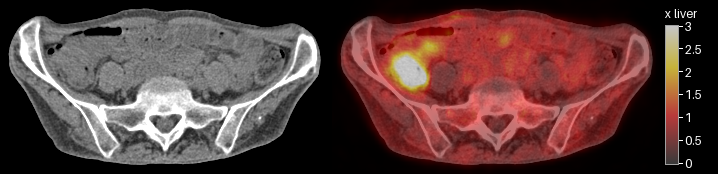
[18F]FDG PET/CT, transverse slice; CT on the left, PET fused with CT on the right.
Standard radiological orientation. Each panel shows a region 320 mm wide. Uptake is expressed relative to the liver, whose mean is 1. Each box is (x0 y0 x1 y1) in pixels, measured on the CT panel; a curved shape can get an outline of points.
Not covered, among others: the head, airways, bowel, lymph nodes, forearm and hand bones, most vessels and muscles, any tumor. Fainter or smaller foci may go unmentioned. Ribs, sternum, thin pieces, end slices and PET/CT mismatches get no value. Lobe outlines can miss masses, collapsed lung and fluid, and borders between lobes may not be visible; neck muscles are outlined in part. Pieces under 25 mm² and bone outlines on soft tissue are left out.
Pelvis.
On this slice:
Right iliac artery: (124 62 134 72)
Left iliac vein: (190 75 207 90); mean uptake 0.8 times the liver's
Right iliac vein: (124 73 137 88)
Left deep back muscles: (172 136 214 161); mean uptake 0.6 times the liver's
Right deep back muscles: (119 137 158 163); mean uptake 0.7 times the liver's
Right gluteus maximus: (72 134 92 149)
Left gluteus medius: outline 301,77 306,78 300,86 279,102 254,130 241,132 253,108 279,88; mean uptake 0.8 times the liver's
Right gluteus medius: outline 18,65 68,103 85,120 91,138 82,136 61,118 39,90 19,75; mean uptake 0.7 times the liver's
Left psoas: (202 63 229 89); mean uptake 0.6 times the liver's
Left iliacus: (230 90 262 102)
Right psoas: (99 62 123 90); mean uptake 0.5 times the liver's
Right iliacus: (70 90 97 101)
Left ilium: outline 301,33 314,40 314,66 276,87 250,107 240,122 231,150 224,152 216,146 215,140 230,108 260,96 289,72; mean uptake 0.7 times the liver's
Right ilium: outline 35,17 40,20 38,47 41,59 52,78 70,96 97,105 106,127 117,140 118,146 109,158 99,150 81,111 22,59 19,30; mean uptake 0.7 times the liver's
Sacrum: (99 88 226 150); mean uptake 0.9 times the liver's
There is increased uptake outside the named organs at (59 52 95 89) and (93 43 101 49) (brightest of these: peak above 3 times the liver's mean, the top of the scale).